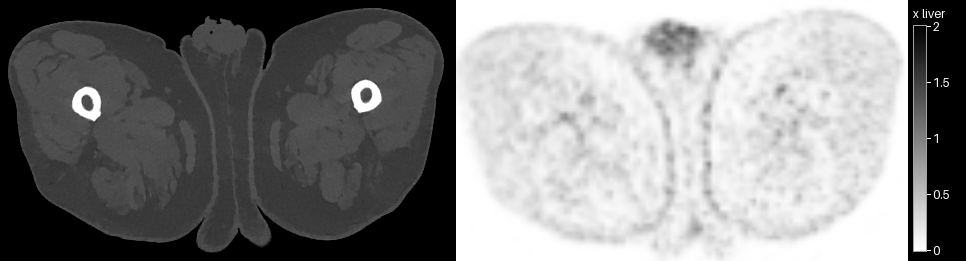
FDG PET/CT, axial view (bone window); left: CT; right: PET, darker meaning more uptake.
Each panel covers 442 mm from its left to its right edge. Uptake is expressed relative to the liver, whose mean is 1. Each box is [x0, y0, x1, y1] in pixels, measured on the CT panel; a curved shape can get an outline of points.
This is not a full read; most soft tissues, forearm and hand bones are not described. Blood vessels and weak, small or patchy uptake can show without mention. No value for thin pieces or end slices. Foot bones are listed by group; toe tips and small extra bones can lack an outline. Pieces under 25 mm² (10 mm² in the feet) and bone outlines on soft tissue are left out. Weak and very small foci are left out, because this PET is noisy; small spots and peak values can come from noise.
Thighs.
| Structure | Location | Uptake |
|---|---|---|
| left femur | [351, 77, 382, 112] | mean uptake 0.2 times the liver's |
| right femur | [71, 85, 101, 119] | mean uptake 0.2 times the liver's |